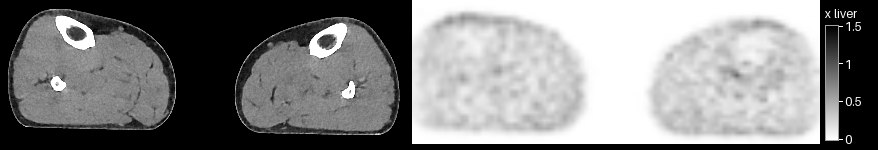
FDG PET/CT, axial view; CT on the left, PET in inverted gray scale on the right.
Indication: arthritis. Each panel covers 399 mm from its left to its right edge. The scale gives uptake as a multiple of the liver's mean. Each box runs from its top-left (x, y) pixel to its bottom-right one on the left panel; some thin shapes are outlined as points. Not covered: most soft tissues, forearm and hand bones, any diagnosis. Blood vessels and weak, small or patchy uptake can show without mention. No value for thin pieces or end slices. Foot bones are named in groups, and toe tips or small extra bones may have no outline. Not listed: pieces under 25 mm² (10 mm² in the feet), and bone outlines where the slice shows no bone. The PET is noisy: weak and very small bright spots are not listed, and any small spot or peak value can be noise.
The slice passes through the lower legs.
Structures:
- Left fibula: (342, 82) to (355, 98)
- Right fibula: (50, 76) to (65, 90)
- Left tibia: (310, 22) to (347, 58); mean uptake 0.2 times the liver's
- Right tibia: (55, 14) to (95, 49); mean uptake 0.3 times the liver's